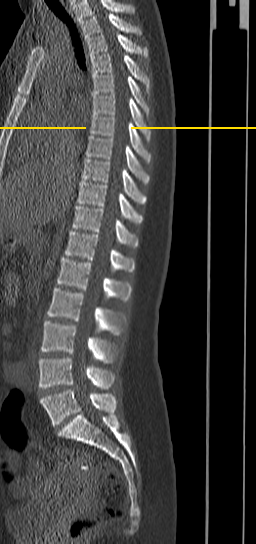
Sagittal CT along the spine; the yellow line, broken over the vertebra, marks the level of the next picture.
The line runs through the body of T7.
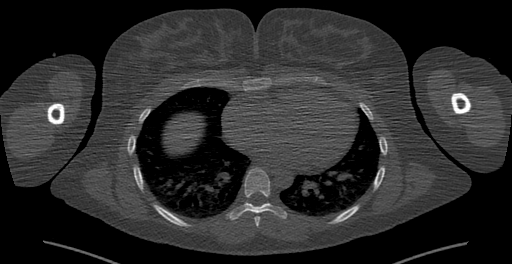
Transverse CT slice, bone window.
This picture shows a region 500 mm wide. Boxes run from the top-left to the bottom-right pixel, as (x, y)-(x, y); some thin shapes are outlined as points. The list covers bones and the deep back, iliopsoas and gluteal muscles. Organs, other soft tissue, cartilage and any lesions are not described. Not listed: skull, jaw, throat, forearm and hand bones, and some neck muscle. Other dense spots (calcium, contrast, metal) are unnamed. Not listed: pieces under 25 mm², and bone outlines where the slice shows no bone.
On this slice:
Part of T6: (255, 217)-(259, 225)
T7 vertebra: (244, 167)-(270, 196) and (229, 203)-(287, 219)
Left 3rd rib: (311, 77)-(322, 80)
Left 4th rib: (358, 103)-(371, 119)
Left 5th rib: (380, 137)-(387, 154)
Left 6th rib: (374, 166)-(384, 190)
Left 7th rib: (331, 204)-(359, 222)
Right 3rd rib: (183, 80)-(203, 88)
Right 4th rib: (140, 106)-(150, 120)
Right 5th rib: (127, 135)-(134, 153)
Right 6th rib: (134, 166)-(142, 190)
Right 7th rib: (154, 204)-(190, 225)
Sternum: (243, 77)-(270, 90)
Left humerus: (450, 93)-(471, 114)
Right humerus: (46, 103)-(65, 124)
Left deep back muscles: (261, 214)-(303, 236)
Right deep back muscles: (215, 214)-(253, 237)